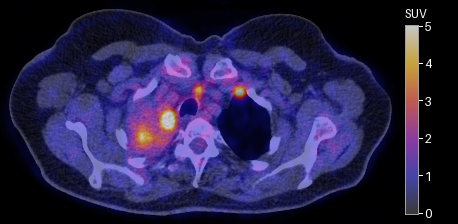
[18F]FDG PET/CT, transverse slice; fused image.
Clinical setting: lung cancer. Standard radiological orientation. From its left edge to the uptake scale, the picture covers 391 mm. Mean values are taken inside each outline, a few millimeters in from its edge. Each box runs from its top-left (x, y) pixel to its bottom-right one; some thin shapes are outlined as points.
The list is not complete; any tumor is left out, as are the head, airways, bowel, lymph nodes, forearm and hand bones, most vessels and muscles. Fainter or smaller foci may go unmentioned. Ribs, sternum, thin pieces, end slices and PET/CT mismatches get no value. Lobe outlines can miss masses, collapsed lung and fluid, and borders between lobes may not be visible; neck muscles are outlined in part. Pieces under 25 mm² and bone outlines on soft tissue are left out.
Lower neck and top of the chest.
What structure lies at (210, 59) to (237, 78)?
Left clavicle, SUVmean 1.3.
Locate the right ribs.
At (133, 80) to (155, 99) and (118, 130) to (126, 148) and (130, 158) to (145, 166).
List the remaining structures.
Right deep back muscles: (164, 161) to (194, 185); SUVmean 0.7
Left deep back muscles: (204, 160) to (231, 185); SUVmean 0.7
Right scapula: outline (68, 120) (79, 121) (85, 126) (88, 148) (100, 161) (122, 165) (135, 178) (118, 172) (117, 168) (104, 169) (100, 185) (94, 186) (89, 180) (92, 163) (79, 134) (66, 126); SUVmean 0.9
Vertebrae (parts of two levels): (188, 118) to (212, 128) and outline (193, 124) (193, 127) (211, 130) (214, 145) (220, 150) (215, 156) (206, 158) (197, 186) (193, 185) (196, 167) (192, 158) (181, 156) (176, 151) (184, 145) (185, 129); SUVmean 1.3
Left scapula: outline (318, 116) (328, 117) (336, 130) (331, 137) (319, 142) (316, 160) (309, 173) (311, 181) (299, 187) (304, 178) (301, 174) (305, 172) (301, 165) (290, 166) (281, 172) (276, 170) (300, 154); SUVmean 1.2
Right clavicle: (163, 55) to (190, 77); SUVmean 1.6
Left ribs: (247, 90) to (271, 109) and (216, 132) to (223, 142) and (268, 137) to (278, 154) and (251, 160) to (266, 170)
Left upper lobe: (219, 97) to (269, 159); SUVmean 0.4
Focal uptake in the lower neck or upper chest, right of the midline, at (159, 109) to (175, 131): peak above SUV 5, the top of the scale. A focus of increased uptake lies in the lower neck or upper chest, left of the midline, next to the left upper lobe and a left rib, at (233, 86) to (245, 97); peak above SUV 5, the top of the scale. Focal uptake in the lower neck or upper chest, right of the midline, at (136, 125) to (154, 145): peak SUV 4.8 in this picture. There is a focus of increased uptake in the lower neck or upper chest, near the midline (peak SUV 4.1 in this picture), at (195, 86) to (201, 95).